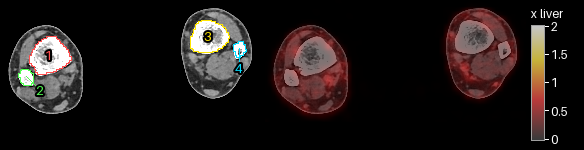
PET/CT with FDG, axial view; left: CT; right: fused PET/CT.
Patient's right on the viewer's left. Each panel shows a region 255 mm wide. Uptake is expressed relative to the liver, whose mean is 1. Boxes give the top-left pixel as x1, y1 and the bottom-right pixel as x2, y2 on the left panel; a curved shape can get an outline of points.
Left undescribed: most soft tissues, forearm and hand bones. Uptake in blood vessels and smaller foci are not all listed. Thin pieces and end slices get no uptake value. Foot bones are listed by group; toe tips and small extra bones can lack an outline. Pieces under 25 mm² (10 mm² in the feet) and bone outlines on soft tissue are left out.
Lower legs.
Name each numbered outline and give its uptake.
1: right tibia, mean uptake 0.1 times the liver's
2: right fibula
3: left tibia, mean uptake 0.1 times the liver's
4: left fibula